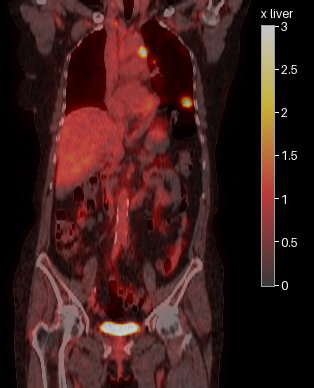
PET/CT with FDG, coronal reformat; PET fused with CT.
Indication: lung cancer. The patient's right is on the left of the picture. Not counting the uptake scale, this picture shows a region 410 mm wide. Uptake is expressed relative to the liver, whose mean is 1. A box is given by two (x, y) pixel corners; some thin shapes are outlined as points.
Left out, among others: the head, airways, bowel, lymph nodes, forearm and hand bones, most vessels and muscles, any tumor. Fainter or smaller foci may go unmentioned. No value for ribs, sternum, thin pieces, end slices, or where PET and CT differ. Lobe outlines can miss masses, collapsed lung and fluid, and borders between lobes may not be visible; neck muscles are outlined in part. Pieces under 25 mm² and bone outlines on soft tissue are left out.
The plane lies in the middle of the trunk.
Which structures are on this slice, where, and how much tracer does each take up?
Urinary bladder, (102, 322)-(136, 337), peak above 3 times the liver's mean, the top of the scale. Liver (56, 106)-(124, 199) and (133, 128)-(143, 137): mean uptake on this slice 1.0 times the whole liver's mean. Right middle lobe (66, 78)-(104, 112): mean uptake 0.4 times the liver's. The left upper lobe is at (142, 22)-(192, 112) and (192, 106)-(193, 112), mean uptake 0.3 times the liver's. Right upper lobe (67, 31)-(105, 80): mean uptake 0.3 times the liver's. Pancreas (138, 153)-(154, 165) and (107, 178)-(116, 193): mean uptake 0.5 times the liver's. Stomach (144, 128)-(169, 152): mean uptake 0.6 times the liver's. Left thyroid lobe at (133, 0)-(139, 15). The right thyroid lobe is at (116, 0)-(123, 12). The myocardium is at (137, 94)-(158, 121). Left atrium, (118, 84)-(146, 112), mean uptake 0.9 times the liver's. Right atrium (103, 88)-(126, 118): mean uptake 0.8 times the liver's. Left ventricle: (139, 97)-(149, 112). Aorta, (115, 188)-(128, 237) and (119, 38)-(142, 58), mean uptake 0.9 times the liver's. The left common iliac artery is at (122, 238)-(126, 246). The left iliac artery is at (146, 297)-(149, 303). The right common iliac artery is at (112, 238)-(120, 259). Right iliac artery: (91, 288)-(95, 293). Left external iliac or femoral vein at (143, 304)-(150, 312). The right iliac vein is at (88, 294)-(94, 306). Inferior vena cava at (116, 119)-(128, 130). Portal and splenic vein at (104, 156)-(117, 165) and (139, 166)-(142, 168). The pulmonary artery is at (120, 56)-(145, 74), mean uptake 0.8 times the liver's. Left gluteus medius (192, 275)-(207, 318): mean uptake 0.3 times the liver's. Right gluteus medius (27, 272)-(45, 328): mean uptake 0.3 times the liver's. The left gluteus minimus is at (183, 278)-(194, 321), mean uptake 0.3 times the liver's. Right gluteus minimus, (42, 275)-(55, 321), mean uptake 0.3 times the liver's. Left iliopsoas outline (146, 266) (150, 266) (157, 288) (164, 288) (165, 285) (173, 282) (174, 278) (186, 266) (183, 277) (180, 278) (171, 293) (159, 306) (152, 306) (146, 290) (144, 277) and (169, 344)-(178, 362): mean uptake 0.3 times the liver's. The right iliopsoas is at outline (90, 260) (94, 260) (95, 263) (95, 277) (85, 299) (80, 303) (80, 300) (76, 299) (75, 294) (66, 287) (56, 272) (65, 275) (66, 278) (71, 278) (72, 282) (82, 282) (83, 272), mean uptake 0.3 times the liver's. The left ilium and acetabulum are at outline (192, 260) (200, 260) (202, 265) (199, 271) (195, 271) (188, 278) (182, 296) (178, 300) (177, 312) (167, 312) (166, 315) (162, 315) (157, 322) (156, 328) (148, 331) (145, 324) (146, 319) (154, 312) (156, 307) (163, 304) (164, 300) (173, 293) (177, 285) (182, 281), mean uptake 0.3 times the liver's. The left pubic body is at (124, 341)-(132, 353). The right ilium and acetabulum are at outline (40, 253) (45, 253) (50, 268) (55, 272) (56, 277) (60, 278) (60, 281) (66, 285) (78, 300) (88, 319) (88, 331) (83, 328) (79, 319) (75, 318) (74, 315) (61, 315) (58, 312) (59, 300) (50, 278) (37, 265), mean uptake 0.3 times the liver's. Right pubic bone: (103, 344)-(111, 356). Left clavicle at (165, 9)-(173, 18). Right clavicle: (93, 13)-(102, 24). Left femur (156, 313)-(182, 337) and (182, 335)-(190, 346): mean uptake 0.1 times the liver's. Right femur (32, 313)-(82, 387): mean uptake 0.2 times the liver's. The left humerus is at (203, 0)-(224, 24), mean uptake 0.2 times the liver's. Right humerus at (37, 0)-(45, 2). The right ribs are at (94, 25)-(101, 30) and (78, 41)-(80, 46) and (67, 53)-(69, 62) and (64, 72)-(66, 77) and (63, 88)-(65, 96) and (62, 103)-(65, 112) and (59, 119)-(63, 124) and (56, 135)-(59, 140) and (53, 153)-(55, 162) and (50, 181)-(51, 187). Left ribs: (160, 22)-(167, 30) and (178, 38)-(182, 43) and (189, 50)-(192, 58) and (193, 66)-(195, 74) and (193, 84)-(195, 90) and (194, 100)-(196, 109) and (196, 116)-(199, 124) and (200, 135)-(203, 143) and (203, 160)-(205, 168).
Focal uptake in the chest, left of the midline, next to the left upper lobe and the aorta, at (139, 47)-(147, 55): peak above 3 times the liver's mean, the top of the scale. There is a focus of increased uptake in the left lung field, in or next to the left upper lobe (peak above 3 times the liver's mean, the top of the scale), at (181, 97)-(191, 105).